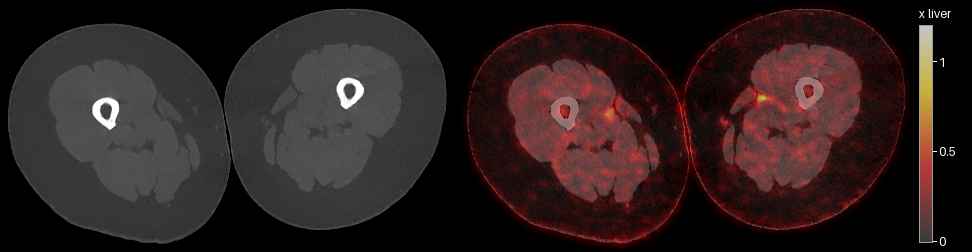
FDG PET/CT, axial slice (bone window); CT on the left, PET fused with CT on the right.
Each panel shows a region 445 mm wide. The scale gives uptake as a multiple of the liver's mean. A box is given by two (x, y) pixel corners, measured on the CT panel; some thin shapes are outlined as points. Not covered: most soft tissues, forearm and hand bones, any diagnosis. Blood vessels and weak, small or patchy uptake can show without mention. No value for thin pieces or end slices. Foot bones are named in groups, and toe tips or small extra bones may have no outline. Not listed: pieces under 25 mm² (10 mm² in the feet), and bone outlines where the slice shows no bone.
Thigh level.
| Structure | Location | Uptake |
|---|---|---|
| left femur | (337, 75)-(365, 108) | mean uptake 0.2 times the liver's |
| right femur | (91, 95)-(119, 129) | mean uptake 0.2 times the liver's |